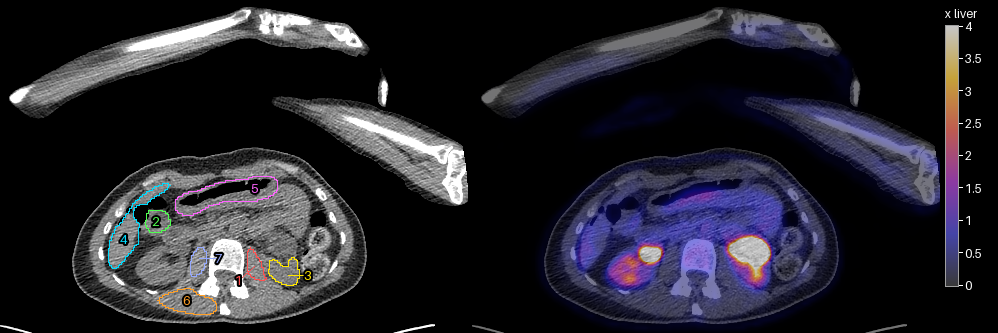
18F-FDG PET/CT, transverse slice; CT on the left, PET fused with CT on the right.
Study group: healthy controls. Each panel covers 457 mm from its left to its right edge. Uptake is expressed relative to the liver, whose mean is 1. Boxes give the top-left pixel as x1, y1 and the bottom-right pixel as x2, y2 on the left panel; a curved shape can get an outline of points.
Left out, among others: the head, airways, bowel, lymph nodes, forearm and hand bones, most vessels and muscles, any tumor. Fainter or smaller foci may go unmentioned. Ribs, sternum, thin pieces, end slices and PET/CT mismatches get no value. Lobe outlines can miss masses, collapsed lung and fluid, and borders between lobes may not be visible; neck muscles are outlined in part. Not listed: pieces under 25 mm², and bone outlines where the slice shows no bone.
Abdomen.
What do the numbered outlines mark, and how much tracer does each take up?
1: left psoas muscle, about 0.5 x liver
2: gallbladder, about 0.7 x liver
3: left kidney
4: liver, mean uptake on this slice 0.7 times the whole liver's mean
5: stomach with its contents, about 0.7 x liver
6: right paraspinal muscles, about 0.2 x liver
7: right psoas muscle, about 0.3 x liver
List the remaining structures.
Right kidney: x1=135 y1=248 x2=185 y2=285; about 1.8 x liver
Aorta: x1=229 y1=224 x2=243 y2=236
IVC: x1=203 y1=229 x2=217 y2=238
Left paraspinal muscles: x1=233 y1=289 x2=290 y2=316; about 0.2 x liver
Left humerus: x1=443 y1=150 x2=465 y2=203; about 0.2 x liver
Vertebrae (parts of two levels): x1=199 y1=240 x2=247 y2=297 and x1=208 y1=284 x2=218 y2=296 and x1=230 y1=288 x2=239 y2=296 and x1=220 y1=303 x2=229 y2=314; about 1.0 x liver
Right ribs: x1=116 y1=211 x2=121 y2=216 and x1=103 y1=223 x2=110 y2=233 and x1=99 y1=247 x2=102 y2=259 and x1=114 y1=275 x2=122 y2=283
Left ribs: x1=316 y1=189 x2=326 y2=199 and x1=330 y1=212 x2=335 y2=222 and x1=341 y1=234 x2=344 y2=243 and x1=330 y1=261 x2=336 y2=271
Increased uptake in or close to the left kidney lies at x1=255 y1=235 x2=298 y2=281; peak above the display maximum of 4 x liver. Increased uptake in or close to the right kidney lies at x1=151 y1=272 x2=163 y2=283 and x1=152 y1=245 x2=190 y2=268; brightest of these: peak above the display maximum of 4 x liver.